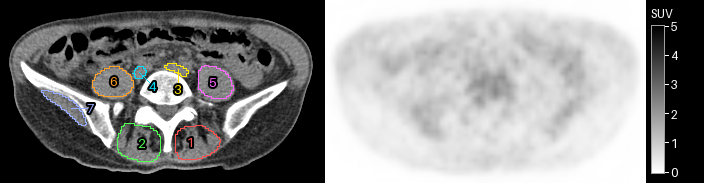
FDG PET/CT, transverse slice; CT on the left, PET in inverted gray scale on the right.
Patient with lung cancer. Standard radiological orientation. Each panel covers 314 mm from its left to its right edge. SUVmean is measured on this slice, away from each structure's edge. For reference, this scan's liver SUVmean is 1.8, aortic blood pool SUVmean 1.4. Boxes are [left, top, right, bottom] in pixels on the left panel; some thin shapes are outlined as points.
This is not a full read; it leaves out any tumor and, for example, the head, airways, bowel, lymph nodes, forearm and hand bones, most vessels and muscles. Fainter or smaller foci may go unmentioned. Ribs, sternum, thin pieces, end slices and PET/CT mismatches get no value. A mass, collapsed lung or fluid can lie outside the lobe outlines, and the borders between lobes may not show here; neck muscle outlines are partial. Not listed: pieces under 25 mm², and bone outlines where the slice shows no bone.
Level of the iliac crests.
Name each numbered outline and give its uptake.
1: left deep back muscles, SUVmean about 0.6
2: right deep back muscles, SUVmean about 0.6
3: left iliac vein
4: right iliac vein
5: left psoas, SUVmean about 0.8
6: right psoas, SUVmean about 0.8
7: right gluteus medius, SUVmean about 0.7
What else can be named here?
Left iliac artery: [183, 60, 191, 70]
Right iliac artery: [137, 59, 145, 65]
Left ilium: outline 284,80 287,84 283,89 258,105 245,124 229,138 223,130 227,110 234,103; SUVmean about 1.3
Right ilium: outline 21,60 41,76 108,106 106,112 114,131 110,147 94,133 86,114 73,99 30,81 21,69; SUVmean about 1.2
Sacrum: [114, 102, 122, 113]
Vertebra: [140, 71, 190, 104] and outline 184,110 193,118 180,119 174,126 170,150 164,150 162,129 154,122 140,122 146,111 168,122; SUVmean about 1.8